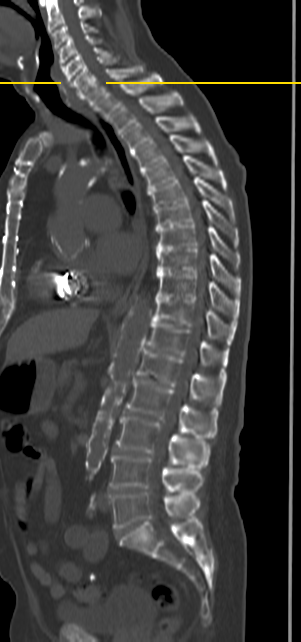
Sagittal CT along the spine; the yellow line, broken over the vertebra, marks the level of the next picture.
The line crosses the C6 vertebral body.
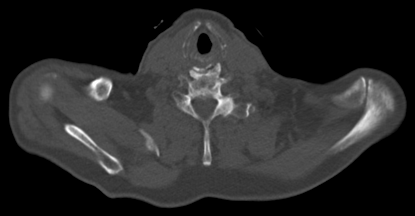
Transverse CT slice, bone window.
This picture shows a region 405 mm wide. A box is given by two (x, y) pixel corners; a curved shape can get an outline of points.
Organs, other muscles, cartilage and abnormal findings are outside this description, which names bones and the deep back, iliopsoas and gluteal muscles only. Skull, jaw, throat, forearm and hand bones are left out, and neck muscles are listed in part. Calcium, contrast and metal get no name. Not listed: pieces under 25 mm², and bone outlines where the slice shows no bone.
[{"structure": "C6 vertebra", "location": "(178, 63)-(230, 89)"}, {"structure": "part of C7", "location": "(172, 84)-(239, 123)"}, {"structure": "part of T1", "location": "(203, 123)-(211, 165) and (229, 104)-(248, 117)"}, {"structure": "left 1st rib", "location": "(246, 104)-(253, 112)"}, {"structure": "left clavicle", "location": "(333, 78)-(366, 106)"}, {"structure": "right clavicle", "location": "(83, 76)-(111, 100)"}, {"structure": "right humerus", "location": "(37, 81)-(56, 106)"}, {"structure": "left scapula", "location": "outline (370, 80) (387, 89) (392, 109) (370, 133) (332, 151) (364, 116)"}, {"structure": "right scapula", "location": "outline (65, 123) (82, 129) (120, 161) (122, 170) (108, 172) (85, 145) (63, 129) and (41, 73)-(65, 104) and (146, 136)-(154, 149)"}, {"structure": "left deep back muscles (part)", "location": "(214, 120)-(242, 160)"}, {"structure": "right deep back muscles (part)", "location": "(169, 115)-(197, 154)"}]